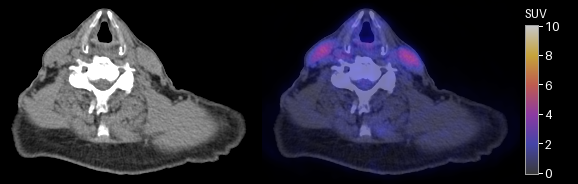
[18F]FDG PET/CT, transverse slice; CT on the left, PET fused with CT on the right.
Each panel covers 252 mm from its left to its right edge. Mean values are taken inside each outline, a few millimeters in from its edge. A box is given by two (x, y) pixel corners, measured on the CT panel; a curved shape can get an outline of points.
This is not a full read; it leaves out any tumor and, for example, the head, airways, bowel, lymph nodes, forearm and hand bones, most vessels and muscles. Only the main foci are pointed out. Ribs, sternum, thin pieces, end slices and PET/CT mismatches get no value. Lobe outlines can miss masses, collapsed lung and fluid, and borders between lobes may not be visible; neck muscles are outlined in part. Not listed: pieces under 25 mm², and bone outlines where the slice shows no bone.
Middle of the neck.
Left deep back muscles (part) at (113, 114)-(133, 134). Cervical vertebrae (parts of three levels) (70, 58)-(118, 79) and (123, 63)-(133, 70) and outline (126, 71) (132, 74) (132, 86) (127, 90) (117, 86) (105, 100) (107, 110) (97, 113) (100, 106) (97, 105) (97, 97) (91, 86) (97, 91) (107, 91) and (70, 75)-(90, 90) and (90, 103)-(95, 111) and (99, 126)-(105, 134): SUVmean 1.6.
There is a focus of increased uptake in the middle of the neck, far left of the midline (peak SUV 4.6 in this picture), at (136, 49)-(156, 65). There is a focus of increased uptake in the middle of the neck, far right of the midline (peak SUV 4.5 in this picture), at (51, 44)-(68, 60).